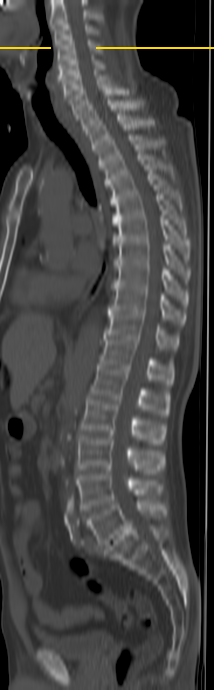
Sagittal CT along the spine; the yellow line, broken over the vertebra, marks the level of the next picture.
The line runs through the body of C4.
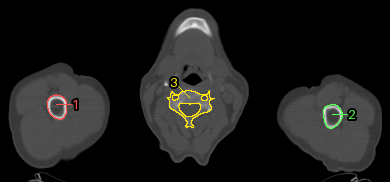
CT, axial slice, bone window.
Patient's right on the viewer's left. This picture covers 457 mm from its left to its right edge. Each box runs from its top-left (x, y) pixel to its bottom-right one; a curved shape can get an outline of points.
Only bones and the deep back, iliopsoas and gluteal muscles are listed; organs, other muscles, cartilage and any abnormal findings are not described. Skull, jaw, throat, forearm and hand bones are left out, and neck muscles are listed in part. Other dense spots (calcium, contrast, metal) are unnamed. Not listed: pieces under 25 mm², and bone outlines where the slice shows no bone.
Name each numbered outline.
1: right humerus
2: left humerus
3: C4